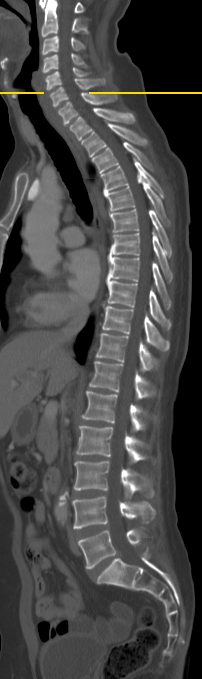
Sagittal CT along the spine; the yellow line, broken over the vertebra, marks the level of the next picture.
Level: C6.
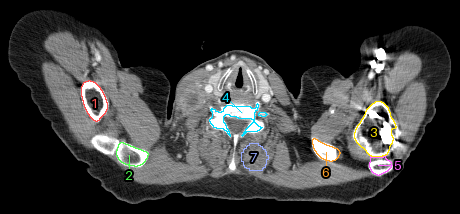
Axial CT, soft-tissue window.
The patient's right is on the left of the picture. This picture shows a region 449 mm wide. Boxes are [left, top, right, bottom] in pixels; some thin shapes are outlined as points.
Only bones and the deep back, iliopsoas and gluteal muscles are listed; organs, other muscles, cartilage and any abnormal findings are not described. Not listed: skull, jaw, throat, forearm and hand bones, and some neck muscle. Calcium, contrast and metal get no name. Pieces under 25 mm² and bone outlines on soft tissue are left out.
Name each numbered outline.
1: right humerus
2: right clavicle
3: left humerus
4: C6 vertebra
5: left scapula
6: left clavicle
7: left deep back muscles (part)
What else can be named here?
Right scapula: [92, 133, 118, 153]
Right deep back muscles (part): [201, 137, 225, 165]